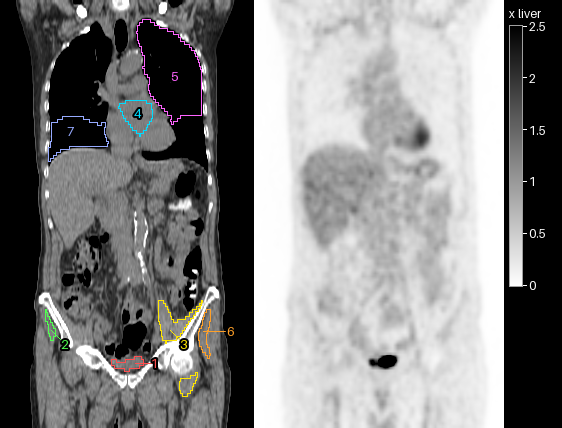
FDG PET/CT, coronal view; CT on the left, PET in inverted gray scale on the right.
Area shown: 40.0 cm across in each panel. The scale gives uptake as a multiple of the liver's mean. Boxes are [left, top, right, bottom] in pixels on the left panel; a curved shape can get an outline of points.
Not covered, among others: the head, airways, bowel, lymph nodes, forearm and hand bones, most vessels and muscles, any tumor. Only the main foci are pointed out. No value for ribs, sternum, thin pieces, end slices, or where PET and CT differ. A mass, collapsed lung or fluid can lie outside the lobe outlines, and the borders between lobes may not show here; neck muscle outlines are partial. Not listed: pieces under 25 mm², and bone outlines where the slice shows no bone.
The plane lies in the middle of the trunk.
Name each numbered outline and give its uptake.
1: urinary bladder, peak above 2.5 times the liver's mean, the top of the scale
2: right gluteus minimus
3: left iliopsoas, mean uptake 0.3 times the liver's
4: left atrium, mean uptake 0.8 times the liver's
5: left upper lobe, mean uptake 0.2 times the liver's
6: left gluteus minimus, mean uptake 0.3 times the liver's
7: right lower lobe, mean uptake 0.2 times the liver's
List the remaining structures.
Liver: [48, 150, 132, 249]; here 1.0 times the whole liver's mean
Left lower lobe: [142, 116, 206, 168]; mean uptake 0.2 times the liver's
Right middle lobe: [48, 94, 107, 124]; mean uptake 0.3 times the liver's
Right upper lobe: [50, 22, 110, 99]; mean uptake 0.3 times the liver's
Pancreas: [102, 197, 127, 230] and [149, 178, 170, 193]; mean uptake 0.8 times the liver's
Stomach: [141, 159, 183, 180]; mean uptake 0.9 times the liver's
Myocardium: outline 158,112 162,112 162,115 166,116 168,121 171,122 176,134 176,140 169,149 153,152 152,149 143,149 140,146 139,137 141,141 150,144 151,147 161,147 162,144 169,140 169,131 162,121 155,118; peak uptake 2.0 times the liver's mean
Right atrium: [106, 112, 132, 146]; mean uptake 0.8 times the liver's
Left ventricle: [141, 116, 168, 146]; mean uptake 1.1 times the liver's
Aorta: [134, 203, 147, 255] and [121, 53, 141, 74]; mean uptake 0.8 times the liver's
Left iliac artery: [141, 262, 149, 286] and [154, 322, 159, 330]
Right iliac artery: [117, 278, 128, 290] and [95, 322, 99, 330]
Left iliac vein: [130, 272, 140, 286]
Left external iliac vein: [153, 331, 160, 346]
Right external iliac vein: [94, 328, 101, 343]
Right common iliac vein: [118, 272, 122, 277]
Inferior vena cava: [111, 144, 131, 165] and [119, 250, 131, 258] and [122, 228, 129, 240]; mean uptake 0.8 times the liver's
Pulmonary artery: [117, 75, 146, 93]; mean uptake 0.8 times the liver's
Left gluteus medius: [209, 306, 217, 352]; mean uptake 0.3 times the liver's
Right iliopsoas: [62, 316, 91, 346] and [62, 369, 79, 386]; mean uptake 0.4 times the liver's
Left ilium, acetabulum and pubic bone: outline 208,287 215,287 218,296 215,299 211,299 205,306 201,321 193,334 192,349 177,349 174,355 171,356 166,368 150,365 138,383 135,383 134,386 129,386 128,375 138,375 141,369 149,365 157,350 163,347 164,344 171,344 172,341 180,340 180,337 205,302; mean uptake 0.5 times the liver's
Right acetabulum and pubic bone: outline 78,347 91,347 92,350 97,350 114,372 124,375 126,378 124,386 120,386 105,368 90,368 89,365 86,365 82,356 76,352; mean uptake 0.6 times the liver's
Right ilium: outline 42,294 49,294 54,308 71,337 72,346 63,346 58,325 50,315 47,306 39,302 39,297; mean uptake 0.5 times the liver's
Left clavicle: [159, 3, 165, 15]
Right clavicle: [77, 6, 86, 18]
Left femur: [171, 353, 192, 374]; mean uptake 0.2 times the liver's
Vertebra: [112, 0, 129, 8]
Right ribs: [79, 28, 88, 33] and [62, 44, 68, 49] and [51, 62, 54, 68] and [45, 81, 49, 90] and [45, 103, 47, 111] and [46, 122, 49, 130] and [45, 141, 48, 152] and [44, 169, 47, 177] and [45, 191, 47, 199] and [48, 219, 51, 227]
Left ribs: [157, 19, 165, 27] and [181, 34, 187, 43] and [195, 50, 200, 55] and [202, 66, 205, 74] and [202, 81, 205, 93] and [202, 103, 206, 115] and [204, 125, 207, 136] and [206, 150, 209, 158] and [208, 175, 211, 183] and [209, 203, 212, 211]